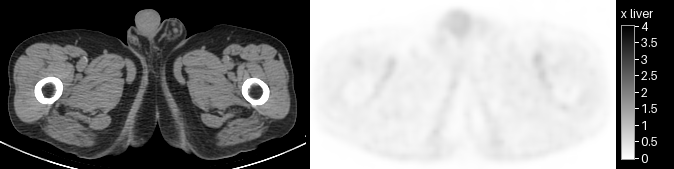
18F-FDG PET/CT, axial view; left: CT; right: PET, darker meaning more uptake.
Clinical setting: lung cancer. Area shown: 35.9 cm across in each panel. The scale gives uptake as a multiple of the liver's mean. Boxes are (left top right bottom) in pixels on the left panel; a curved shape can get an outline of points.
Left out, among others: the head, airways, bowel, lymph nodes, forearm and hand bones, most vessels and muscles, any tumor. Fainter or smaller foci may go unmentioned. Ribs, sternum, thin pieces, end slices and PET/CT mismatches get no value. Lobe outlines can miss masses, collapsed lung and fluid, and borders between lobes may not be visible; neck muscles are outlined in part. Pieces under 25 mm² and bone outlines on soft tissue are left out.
Upper thighs.
Left gluteus maximus (219 116 262 144): mean uptake 0.2 times the liver's. Right gluteus maximus, (47 117 91 144), mean uptake 0.2 times the liver's. Left femur, (242 78 269 105), mean uptake 0.2 times the liver's. The right femur is at (35 77 62 103), mean uptake 0.2 times the liver's.